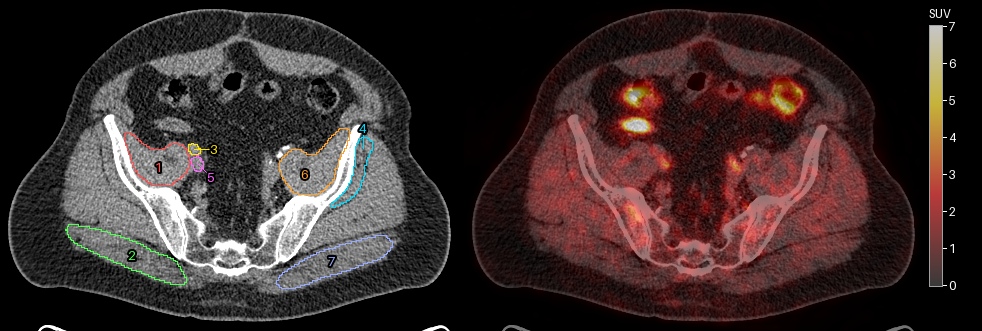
FDG PET/CT, axial slice; CT on the left, PET fused with CT on the right.
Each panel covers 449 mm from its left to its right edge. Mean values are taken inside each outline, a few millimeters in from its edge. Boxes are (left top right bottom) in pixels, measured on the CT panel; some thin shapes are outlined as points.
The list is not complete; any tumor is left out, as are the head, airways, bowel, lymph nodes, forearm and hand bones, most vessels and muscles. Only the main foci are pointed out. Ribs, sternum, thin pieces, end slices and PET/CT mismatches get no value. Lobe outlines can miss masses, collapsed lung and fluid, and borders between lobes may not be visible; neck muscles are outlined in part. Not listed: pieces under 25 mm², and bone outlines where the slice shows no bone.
Pelvic level.
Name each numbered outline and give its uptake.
1: right iliopsoas, SUVmean about 1.2
2: right gluteus maximus, SUVmean about 0.9
3: right iliac artery
4: left gluteus minimus, SUVmean about 1.0
5: right iliac vein
6: left iliopsoas, SUVmean about 1.2
7: left gluteus maximus, SUVmean about 0.8
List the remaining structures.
Left iliac artery: (278 146 289 156)
Left iliac vein: (264 163 280 183); SUVmean about 2.4
Left deep back muscles: (254 274 260 277)
Left gluteus medius: (310 144 401 245); SUVmean about 1.3
Right gluteus medius: (64 135 153 236); SUVmean about 1.4
Right gluteus minimus: outline 101,129 109,141 113,167 136,202 114,191 102,173 96,140 96,132; SUVmean about 1.5
Left ilium: outline 358,124 363,128 354,146 354,165 346,188 321,211 295,254 287,260 279,259 279,240 290,222 291,198 318,195 333,182 350,140 351,129; SUVmean about 1.5
Right ilium: outline 107,115 113,115 133,171 154,188 167,188 175,194 177,216 184,235 183,247 177,256 162,239 145,204 125,185 117,171 113,144 104,122; SUVmean about 1.6
Sacrum: (178 201 290 276); SUVmean about 1.2
Further areas of uptake in the abdomen or pelvis: (158 118 185 132), (308 86 330 112), (161 88 182 105) and (330 88 336 95); brightest of these: peak over SUV 7, where the scale ends.